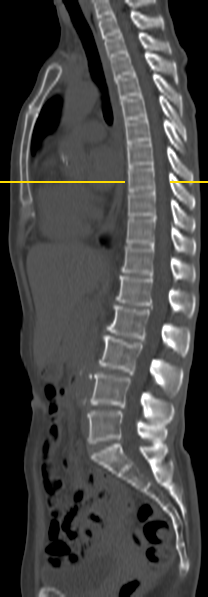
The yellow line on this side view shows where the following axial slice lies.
The slice is at T9.
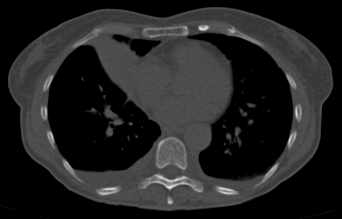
Transverse CT slice, bone window.
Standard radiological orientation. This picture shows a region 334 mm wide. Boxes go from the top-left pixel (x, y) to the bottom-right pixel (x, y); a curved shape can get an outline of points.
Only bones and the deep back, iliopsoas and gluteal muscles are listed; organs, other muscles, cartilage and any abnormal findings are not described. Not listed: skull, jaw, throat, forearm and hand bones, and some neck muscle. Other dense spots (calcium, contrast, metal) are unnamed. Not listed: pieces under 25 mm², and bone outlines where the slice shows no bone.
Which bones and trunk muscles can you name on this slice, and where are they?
The T9 vertebra is at (157, 137) to (187, 170) and (138, 174) to (202, 192). Left 4th rib at (228, 26) to (262, 45). Left 5th rib at (286, 74) to (296, 88). The left 6th rib is at (295, 105) to (300, 122). The left 7th rib is at (288, 131) to (296, 148). Left 8th rib at (254, 163) to (277, 187). The left 9th rib is at (214, 186) to (236, 193). The right 4th rib is at (72, 29) to (97, 47). Right 5th rib: (43, 76) to (53, 91). The right 6th rib is at (41, 106) to (46, 119). Right 7th rib at (47, 131) to (54, 148). The right 8th rib is at (63, 160) to (82, 182). The right 9th rib is at (97, 186) to (120, 195). Sternum: (144, 26) to (185, 37). Left deep back muscles: (175, 188) to (216, 204). Right deep back muscles at (126, 185) to (165, 202).